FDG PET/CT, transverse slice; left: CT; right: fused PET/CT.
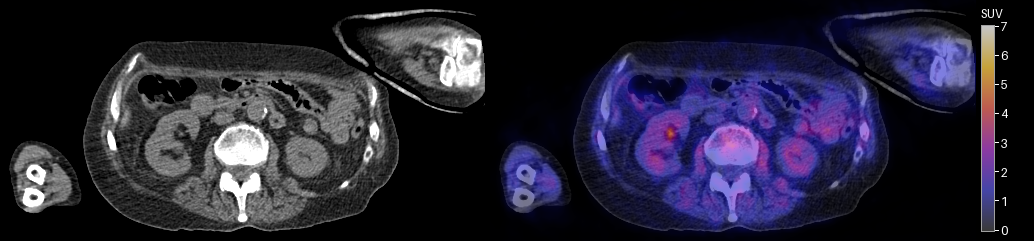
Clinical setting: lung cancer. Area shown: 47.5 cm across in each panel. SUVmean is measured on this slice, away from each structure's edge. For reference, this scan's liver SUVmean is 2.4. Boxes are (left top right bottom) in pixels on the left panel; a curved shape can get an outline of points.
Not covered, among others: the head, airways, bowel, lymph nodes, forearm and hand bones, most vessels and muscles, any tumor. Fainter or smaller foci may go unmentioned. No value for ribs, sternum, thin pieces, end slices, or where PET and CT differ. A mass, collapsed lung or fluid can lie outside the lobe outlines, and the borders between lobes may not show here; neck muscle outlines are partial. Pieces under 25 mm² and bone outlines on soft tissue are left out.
The slice passes through the abdomen.
Left kidney (286 137 327 176): SUVmean about 2.3, similar to the liver. Right kidney, (145 109 199 176), SUVmean about 2.2, similar to the liver. Liver at (121 110 130 126). Pancreas at (218 97 231 105). Aorta, (248 106 267 120), SUVmean about 1.9, below the liver. Inferior vena cava: (212 112 233 123). The left deep back muscles are at (248 186 299 220), SUVmean about 1.5. The right deep back muscles are at (178 187 236 220), SUVmean about 1.6. Left psoas at (269 141 277 166). Right psoas at (203 143 211 173). Left humerus (453 38 480 84): SUVmean about 1.1. The vertebrae (parts of two levels) are at (214 126 267 163) and (220 172 230 189) and (251 174 259 189) and outline 228,180 234,181 238,189 249,180 253,183 253,191 245,194 244,213 247,217 245,220 238,219 240,207 234,192 225,188, SUVmean about 2.4. Right ribs: (112 100 117 117) and (108 130 114 148). The left ribs are at (371 123 378 139) and (365 146 371 160).
On PET there is increased uptake at (178 129 181 136), in or next to the right kidney (peak SUV 4.6 in this picture).